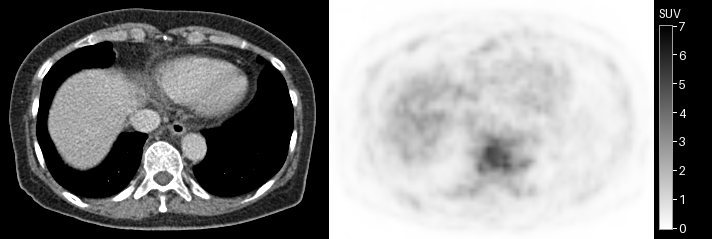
[18F]FDG PET/CT, transverse slice; CT on the left, PET in inverted gray scale on the right.
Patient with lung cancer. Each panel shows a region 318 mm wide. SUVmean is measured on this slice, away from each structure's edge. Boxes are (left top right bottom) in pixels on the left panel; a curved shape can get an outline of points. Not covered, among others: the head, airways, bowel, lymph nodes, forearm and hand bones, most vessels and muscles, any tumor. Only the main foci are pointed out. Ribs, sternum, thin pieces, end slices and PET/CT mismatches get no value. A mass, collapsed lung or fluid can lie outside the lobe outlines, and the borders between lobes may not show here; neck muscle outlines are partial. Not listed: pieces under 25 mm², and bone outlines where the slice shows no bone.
Level of the lung bases and upper abdomen.
Structures:
Liver: (49 70 145 165); SUVmean 1.9
Left lower lobe: (195 66 292 196); SUVmean 0.5
Right lower lobe: outline 58,73 69,74 52,95 46,115 46,131 64,163 79,170 91,169 109,154 120,133 139,132 143,142 137,151 139,165 119,191 102,197 79,196 61,185 50,172 36,136 36,126 44,78; SUVmean 0.6
Right middle lobe: (47 41 114 76); SUVmean 0.4
Left upper lobe: (258 57 266 63)
Myocardium: (190 66 249 119); SUVmean 1.6
Right atrium: (152 90 160 99)
Left ventricle: (223 77 242 97)
Right ventricle: (156 55 231 102); SUVmean 1.2
Aorta: (181 133 206 160); SUVmean 1.9
Inferior vena cava: (130 109 160 132); SUVmean 1.6
Left deep back muscles: (167 195 220 214); SUVmean 0.5
Right deep back muscles: (109 195 157 216); SUVmean 0.6
Vertebrae (parts of two levels): (135 141 191 200) and (160 195 165 211); SUVmean 4.0
Right ribs: (75 35 94 46) and (38 63 51 79) and (33 100 38 116) and (35 143 43 168) and (115 187 134 199) and (64 193 86 206)
Left ribs: (272 58 285 69) and (289 90 296 105) and (290 132 296 151) and (243 181 271 202) and (190 181 208 197)